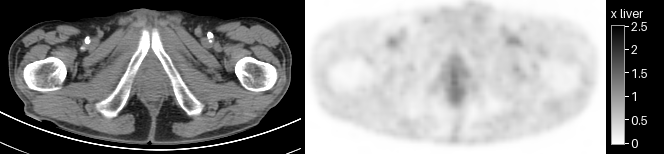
FDG PET/CT, axial slice; left: CT; right: PET, darker meaning more uptake.
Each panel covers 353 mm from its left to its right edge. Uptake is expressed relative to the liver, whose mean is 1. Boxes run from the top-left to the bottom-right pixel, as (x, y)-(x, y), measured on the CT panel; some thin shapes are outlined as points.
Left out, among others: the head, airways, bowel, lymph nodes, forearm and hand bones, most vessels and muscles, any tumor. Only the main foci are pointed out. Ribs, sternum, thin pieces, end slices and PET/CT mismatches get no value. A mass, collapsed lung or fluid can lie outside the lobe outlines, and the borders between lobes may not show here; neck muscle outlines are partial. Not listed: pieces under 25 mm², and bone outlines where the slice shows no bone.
Pelvis.
The left gluteus maximus is at (174, 97)-(268, 136), mean uptake 0.4 times the liver's. Right gluteus maximus, (31, 96)-(133, 132), mean uptake 0.3 times the liver's. Left iliopsoas at (228, 46)-(244, 59). Right iliopsoas at (56, 47)-(73, 61). Left ischium and pubic bone, outline (153, 29) (157, 30) (162, 47) (181, 80) (202, 105) (199, 113) (189, 115) (179, 104) (163, 66) (152, 49), mean uptake 0.2 times the liver's. Right ischium and pubic bone, outline (143, 30) (148, 33) (149, 38) (147, 51) (131, 80) (124, 104) (116, 115) (106, 117) (97, 110) (96, 104) (115, 90) (137, 50), mean uptake 0.2 times the liver's. Left femur (235, 57)-(277, 92): mean uptake 0.1 times the liver's. Right femur, (22, 57)-(66, 91), mean uptake 0.1 times the liver's.